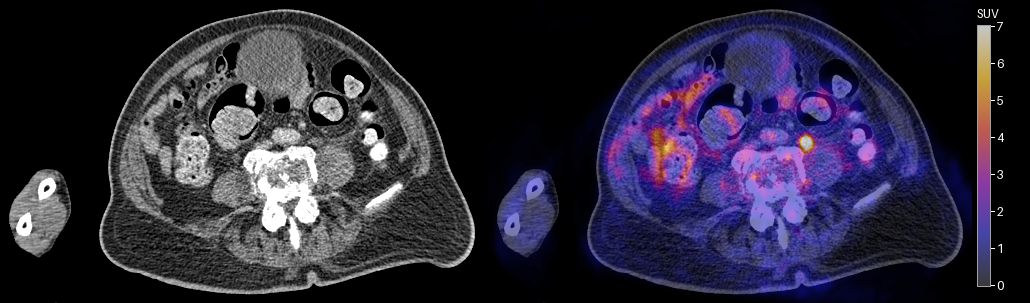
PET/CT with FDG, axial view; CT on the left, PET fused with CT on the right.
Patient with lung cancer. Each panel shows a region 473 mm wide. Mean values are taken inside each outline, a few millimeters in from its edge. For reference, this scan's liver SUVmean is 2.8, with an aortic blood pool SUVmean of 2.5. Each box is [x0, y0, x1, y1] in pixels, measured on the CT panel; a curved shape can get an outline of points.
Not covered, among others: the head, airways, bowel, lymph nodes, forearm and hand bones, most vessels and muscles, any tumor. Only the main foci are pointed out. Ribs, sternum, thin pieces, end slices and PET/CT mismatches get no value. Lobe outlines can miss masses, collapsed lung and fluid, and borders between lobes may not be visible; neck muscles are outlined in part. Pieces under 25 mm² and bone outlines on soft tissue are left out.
Lower abdomen, at the iliac crests.
| Structure | Location | Uptake |
|---|---|---|
| left common iliac artery | [283, 129, 301, 142] | - |
| right common iliac artery | [273, 131, 284, 140] | - |
| left deep back muscles | [302, 215, 358, 261] | SUVmean 1.1 |
| right deep back muscles | [227, 228, 289, 265] | SUVmean 0.9 |
| left psoas | [319, 145, 352, 187] | SUVmean 1.6 |
| right psoas | [213, 169, 249, 205] | SUVmean 1.7 |
| left ilium | outline 396,183 401,183 403,188 400,188 398,193 394,193 393,196 385,200 383,204 367,211 368,209 365,206 373,198 383,194 | - |
| vertebrae (parts of two levels) | [243, 149, 281, 173] and [290, 153, 302, 157] and [307, 156, 316, 177] and [259, 178, 266, 191] and [262, 183, 318, 228] and [296, 209, 312, 222] and [274, 211, 286, 227] and [290, 218, 298, 247] | SUVmean 2.1 |
There is also increased uptake at [164, 130, 186, 165] and [194, 85, 210, 100] (brightest of these: peak SUV 5.6 in this picture), outside the named organs. Uptake is also increased at [311, 134, 325, 152] (peak above SUV 7, the top of the scale).